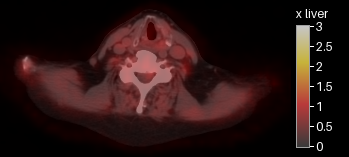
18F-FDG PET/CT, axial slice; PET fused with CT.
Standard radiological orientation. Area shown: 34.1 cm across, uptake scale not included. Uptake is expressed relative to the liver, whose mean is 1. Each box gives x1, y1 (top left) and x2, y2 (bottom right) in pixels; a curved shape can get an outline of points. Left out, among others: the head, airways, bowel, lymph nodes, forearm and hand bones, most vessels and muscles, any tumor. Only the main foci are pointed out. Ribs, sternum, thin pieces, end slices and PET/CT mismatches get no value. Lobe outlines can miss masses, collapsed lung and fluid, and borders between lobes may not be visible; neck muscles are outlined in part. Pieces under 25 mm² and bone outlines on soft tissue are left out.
Lower neck.
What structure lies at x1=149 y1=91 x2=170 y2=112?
Left deep back muscles (part), mean uptake 0.5 times the liver's.
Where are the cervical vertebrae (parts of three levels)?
At x1=138 y1=51 x2=153 y2=55 and x1=120 y1=53 x2=172 y2=72 and x1=119 y1=70 x2=138 y2=83 and x1=153 y1=72 x2=170 y2=80 and x1=136 y1=80 x2=167 y2=96 and x1=137 y1=97 x2=143 y2=112.
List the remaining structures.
Right deep back muscles (part): x1=113 y1=88 x2=134 y2=109; mean uptake 0.4 times the liver's